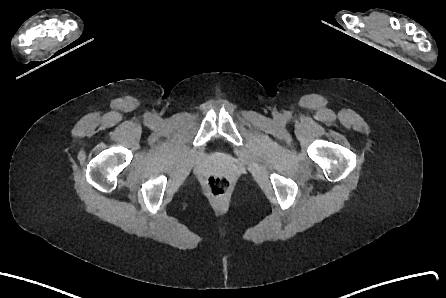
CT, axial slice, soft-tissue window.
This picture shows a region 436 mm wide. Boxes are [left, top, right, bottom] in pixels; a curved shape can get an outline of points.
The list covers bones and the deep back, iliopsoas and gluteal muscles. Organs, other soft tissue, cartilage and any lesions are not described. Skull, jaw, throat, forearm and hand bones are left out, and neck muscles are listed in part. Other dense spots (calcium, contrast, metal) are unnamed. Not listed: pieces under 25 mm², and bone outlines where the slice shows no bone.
Pelvic level.
| Structure | Location |
|---|---|
| left ischium | [270, 175, 297, 209] |
| left body of the pubic bone | [218, 109, 241, 151] |
| right ischium | [141, 176, 166, 214] |
| right body of the pubic bone | [192, 110, 215, 152] |
| left femur | [307, 139, 355, 180] |
| right femur | [86, 146, 131, 191] |
| left gluteus maximus | outline 343,183 350,183 351,190 339,209 287,238 266,239 259,243 252,241 251,231 265,220 290,213 312,197 |
| right gluteus maximus | outline 83,188 127,203 149,216 171,220 193,234 196,241 191,246 177,246 123,229 86,207 81,198 |
| left iliopsoas muscle | [297, 117, 321, 138] |
| right iliopsoas muscle | [112, 120, 139, 142] |